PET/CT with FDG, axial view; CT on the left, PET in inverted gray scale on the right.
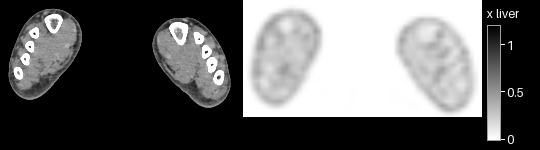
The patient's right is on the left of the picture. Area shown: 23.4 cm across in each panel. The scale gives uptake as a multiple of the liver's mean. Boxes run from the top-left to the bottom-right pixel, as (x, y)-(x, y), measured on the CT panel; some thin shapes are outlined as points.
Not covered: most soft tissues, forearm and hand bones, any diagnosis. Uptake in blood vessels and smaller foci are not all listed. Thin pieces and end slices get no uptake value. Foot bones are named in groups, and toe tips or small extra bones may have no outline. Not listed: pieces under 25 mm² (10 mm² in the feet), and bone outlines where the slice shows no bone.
Ankle or foot level.
Outlined structures:
Left metatarsal bones: outline (194, 32) (203, 36) (217, 62) (217, 68) (223, 72) (223, 80) (219, 85) (214, 82) (213, 74) (207, 69) (201, 46) (193, 38) and (169, 22)-(188, 45); mean uptake 0.2 times the liver's
Right metatarsal bones: (21, 27)-(38, 65) and (45, 14)-(62, 33) and (14, 67)-(22, 79); mean uptake 0.3 times the liver's